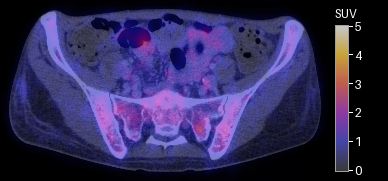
FDG PET/CT, transverse slice; PET fused with CT.
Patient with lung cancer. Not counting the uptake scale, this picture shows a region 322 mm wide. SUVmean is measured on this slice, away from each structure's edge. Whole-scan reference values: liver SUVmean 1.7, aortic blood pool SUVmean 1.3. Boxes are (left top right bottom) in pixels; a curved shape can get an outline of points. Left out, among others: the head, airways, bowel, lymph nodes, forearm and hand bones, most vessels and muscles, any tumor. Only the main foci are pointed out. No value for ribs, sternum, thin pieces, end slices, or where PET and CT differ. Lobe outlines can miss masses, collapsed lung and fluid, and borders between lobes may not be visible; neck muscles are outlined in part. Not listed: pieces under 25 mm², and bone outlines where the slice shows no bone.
The slice passes through the pelvis.
| Structure | Location | Uptake |
|---|---|---|
| left iliac vein | (205 76 216 90) | - |
| right iliac vein | (122 68 130 78) | - |
| left deep back muscles | (171 143 202 158) | SUVmean about 0.5 |
| right deep back muscles | (131 142 161 158) | SUVmean about 0.6 |
| left gluteus maximus | (234 125 262 145) | - |
| right gluteus maximus | outline 65,114 94,131 102,140 102,145 94,144 81,135 66,121 | - |
| left gluteus medius | outline 302,49 308,59 301,76 282,94 261,124 237,135 238,125 252,97 282,73 | SUVmean about 0.7 |
| right gluteus medius | outline 31,51 36,51 55,73 76,89 91,109 96,127 81,124 52,98 29,61 | SUVmean about 0.7 |
| right gluteus minimus | outline 40,31 44,33 48,53 67,76 61,75 46,61 38,41 | - |
| left iliopsoas | outline 277,48 279,55 273,65 253,84 241,90 229,90 212,72 214,63 220,57 227,57 233,63 233,81 236,82 264,65 | SUVmean about 0.7 |
| right iliopsoas | (65 51 125 88) | SUVmean about 0.7 |
| left ilium | outline 288,20 296,20 304,29 293,55 254,89 234,126 227,149 219,158 212,159 208,150 215,126 225,113 225,97 250,88 274,65 282,52 | SUVmean about 1.6 |
| right ilium | outline 48,13 56,14 57,44 71,70 92,88 108,94 111,113 125,146 122,158 117,158 109,150 85,91 49,53 45,28 40,22 41,17 | SUVmean about 1.5 |
| sacrum | (111 88 225 147) | SUVmean about 1.6 |